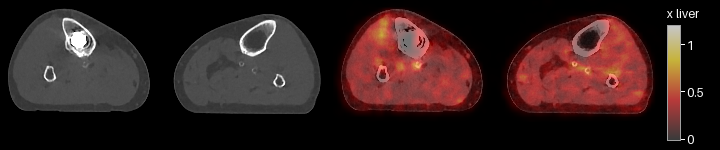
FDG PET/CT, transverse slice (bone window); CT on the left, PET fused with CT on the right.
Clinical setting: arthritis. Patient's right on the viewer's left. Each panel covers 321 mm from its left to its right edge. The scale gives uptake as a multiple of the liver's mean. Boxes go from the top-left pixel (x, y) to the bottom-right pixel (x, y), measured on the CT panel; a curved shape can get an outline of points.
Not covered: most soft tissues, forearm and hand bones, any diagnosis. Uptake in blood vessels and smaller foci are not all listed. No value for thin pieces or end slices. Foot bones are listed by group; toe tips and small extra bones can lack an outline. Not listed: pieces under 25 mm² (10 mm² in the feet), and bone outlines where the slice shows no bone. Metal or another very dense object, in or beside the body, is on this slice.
The slice passes through the lower legs.
The left fibula is at (274, 73) to (285, 87). Right fibula: (44, 65) to (55, 81). Left tibia, (239, 19) to (276, 57), mean uptake 0.1 times the liver's. Right tibia, (62, 18) to (95, 58), mean uptake 0.1 times the liver's.